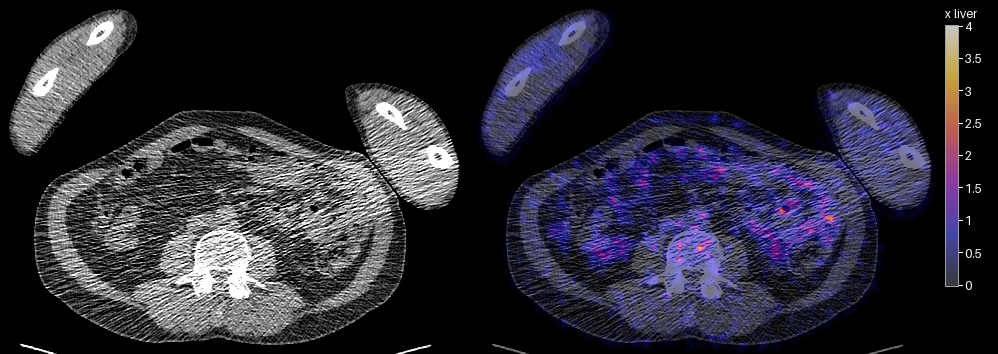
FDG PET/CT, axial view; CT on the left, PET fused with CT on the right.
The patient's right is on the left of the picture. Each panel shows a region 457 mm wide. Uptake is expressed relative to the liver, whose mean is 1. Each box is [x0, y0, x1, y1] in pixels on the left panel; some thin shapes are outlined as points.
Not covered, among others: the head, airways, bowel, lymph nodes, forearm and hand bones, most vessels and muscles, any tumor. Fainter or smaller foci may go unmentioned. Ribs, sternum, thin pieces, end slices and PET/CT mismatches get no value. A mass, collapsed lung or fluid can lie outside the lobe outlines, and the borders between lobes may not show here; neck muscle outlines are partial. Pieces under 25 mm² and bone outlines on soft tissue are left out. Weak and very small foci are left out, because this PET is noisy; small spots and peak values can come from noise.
Abdomen.
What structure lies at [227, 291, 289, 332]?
Left deep back muscles, mean uptake 0.2 times the liver's.
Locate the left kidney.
At [297, 264, 310, 275].
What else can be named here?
Left psoas: [250, 237, 273, 278]; mean uptake 0.2 times the liver's
Aorta: [214, 206, 236, 223]; mean uptake 0.8 times the liver's
Inferior vena cava: [188, 215, 210, 229]; mean uptake 0.7 times the liver's
Right deep back muscles: [151, 287, 213, 332]; mean uptake 0.2 times the liver's
Right psoas: [162, 233, 192, 273]; mean uptake 0.3 times the liver's
Vertebrae (parts of two levels): [176, 230, 263, 296] and [202, 284, 210, 292] and [228, 284, 241, 298]; mean uptake 0.9 times the liver's